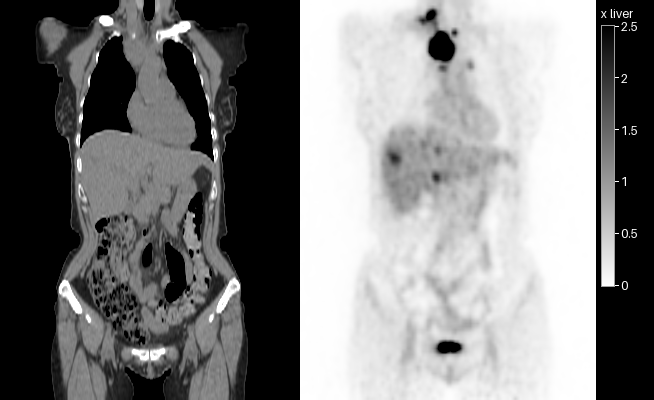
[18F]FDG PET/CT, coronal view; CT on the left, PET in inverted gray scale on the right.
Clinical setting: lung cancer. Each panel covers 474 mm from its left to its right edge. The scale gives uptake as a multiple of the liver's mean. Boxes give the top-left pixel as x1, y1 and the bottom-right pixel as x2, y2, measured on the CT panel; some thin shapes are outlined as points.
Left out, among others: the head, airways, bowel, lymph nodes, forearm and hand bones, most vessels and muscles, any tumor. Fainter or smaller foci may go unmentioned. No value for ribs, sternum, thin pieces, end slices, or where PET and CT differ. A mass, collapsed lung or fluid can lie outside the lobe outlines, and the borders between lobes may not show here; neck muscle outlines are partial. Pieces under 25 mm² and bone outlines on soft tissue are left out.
The plane lies in the front part of the trunk.
Urinary bladder at x1=144 y1=347 x2=151 y2=349. Gallbladder: x1=125 y1=203 x2=130 y2=211. Liver, x1=82 y1=131 x2=202 y2=221, mean uptake on this slice 1.0 times the whole liver's mean away from the focus. The left lower lobe is at x1=192 y1=125 x2=213 y2=158. Right lower lobe, x1=81 y1=116 x2=131 y2=143, mean uptake 0.4 times the liver's. The right middle lobe is at x1=84 y1=91 x2=131 y2=124, mean uptake 0.3 times the liver's. Left upper lobe x1=164 y1=41 x2=210 y2=133: mean uptake 0.2 times the liver's. Right upper lobe, x1=89 y1=37 x2=134 y2=93, mean uptake 0.2 times the liver's. Pancreas, x1=133 y1=181 x2=170 y2=221, mean uptake 0.6 times the liver's. The stomach is at x1=169 y1=178 x2=195 y2=221, mean uptake 0.8 times the liver's. The left thyroid lobe is at x1=155 y1=0 x2=159 y2=18. Right thyroid lobe: x1=136 y1=0 x2=143 y2=11. Myocardium: outline 166,100 176,100 177,103 181,103 188,115 192,116 195,125 195,136 190,146 177,146 176,143 169,143 159,133 155,112 162,112 165,130 178,144 185,144 186,141 190,140 193,133 190,119 187,115 184,115 183,111 180,111 179,108 174,108 173,111 164,111. The right atrium is at x1=125 y1=91 x2=150 y2=133, mean uptake 0.7 times the liver's. Left ventricle x1=158 y1=106 x2=192 y2=143: mean uptake 0.7 times the liver's. The right ventricle is at x1=143 y1=112 x2=168 y2=143, mean uptake 0.6 times the liver's. Aorta x1=138 y1=56 x2=161 y2=105: mean uptake 0.8 times the liver's. Left external iliac or femoral artery: x1=188 y1=325 x2=197 y2=355. The right external iliac or femoral artery is at x1=101 y1=325 x2=110 y2=358. Left femoral vein: x1=185 y1=337 x2=191 y2=355. The right femoral vein is at x1=107 y1=337 x2=113 y2=355. The main pulmonary artery is at x1=158 y1=78 x2=174 y2=99, mean uptake 0.7 times the liver's. The left gluteus minimus is at x1=226 y1=300 x2=233 y2=311. Right gluteus minimus at x1=65 y1=303 x2=69 y2=311. Left iliopsoas x1=194 y1=294 x2=222 y2=352: mean uptake 0.3 times the liver's. Right iliopsoas x1=82 y1=303 x2=105 y2=352: mean uptake 0.3 times the liver's. Left ilium outline 232,278 238,281 239,290 236,290 235,293 232,293 228,297 221,311 217,311 219,303 227,290 229,281 and x1=210 y1=316 x2=212 y2=321: mean uptake 0.4 times the liver's. The left pubic bone near the pubic tubercle is at x1=150 y1=350 x2=165 y2=358. Right ilium x1=59 y1=281 x2=81 y2=311 and x1=86 y1=316 x2=89 y2=321: mean uptake 0.4 times the liver's. Right pubic bone near the pubic tubercle: x1=133 y1=350 x2=148 y2=358. The left clavicle is at outline 181,22 188,22 189,27 187,30 180,30 179,33 167,33 166,36 162,37 162,40 157,40 156,34 158,31 170,31 171,28 174,28 175,25 180,25. Right clavicle at x1=100 y1=16 x2=111 y2=24. The right ribs are at x1=111 y1=31 x2=118 y2=36 and x1=96 y1=53 x2=98 y2=61 and x1=81 y1=100 x2=83 y2=105 and x1=79 y1=116 x2=82 y2=124 and x1=77 y1=134 x2=79 y2=146 and x1=78 y1=159 x2=80 y2=171 and x1=78 y1=184 x2=84 y2=199. Left ribs at x1=178 y1=37 x2=181 y2=43 and x1=193 y1=53 x2=195 y2=61 and x1=200 y1=78 x2=202 y2=83 and x1=206 y1=97 x2=209 y2=105 and x1=210 y1=112 x2=213 y2=121 and x1=212 y1=128 x2=215 y2=140 and x1=213 y1=150 x2=217 y2=161 and x1=212 y1=181 x2=216 y2=196.
Increased uptake in or close to the urinary bladder lies at x1=137 y1=341 x2=160 y2=352; peak above 2.5 times the liver's mean, the top of the scale.
Increased uptake in the chest, near the midline, next to the aorta covers x1=119 y1=9 x2=155 y2=61 (peak above 2.5 times the liver's mean, the top of the scale). There is a focus of increased uptake in the liver (peak uptake 2.1 times the liver's mean), at x1=92 y1=156 x2=96 y2=158.